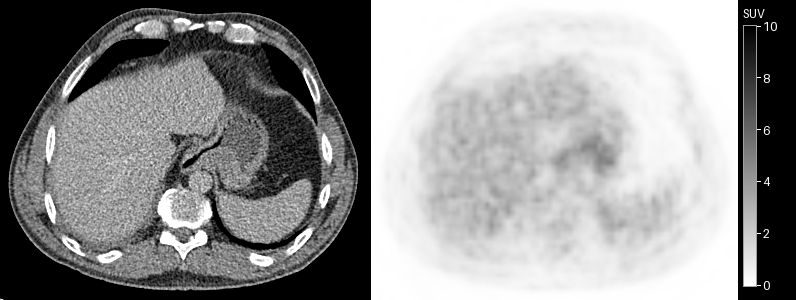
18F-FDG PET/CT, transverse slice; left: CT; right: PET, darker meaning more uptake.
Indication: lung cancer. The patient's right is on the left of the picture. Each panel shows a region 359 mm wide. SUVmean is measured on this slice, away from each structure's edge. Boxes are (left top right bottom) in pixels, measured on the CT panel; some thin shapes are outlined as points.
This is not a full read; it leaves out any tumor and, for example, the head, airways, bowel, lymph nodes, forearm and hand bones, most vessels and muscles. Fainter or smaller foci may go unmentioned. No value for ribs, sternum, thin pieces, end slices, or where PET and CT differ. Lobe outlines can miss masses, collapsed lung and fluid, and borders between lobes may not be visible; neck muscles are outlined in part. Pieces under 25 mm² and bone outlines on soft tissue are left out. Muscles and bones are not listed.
Lower chest and upper abdomen.
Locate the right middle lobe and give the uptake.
Outline 146,38 165,40 168,44 155,53 127,57 118,62 95,84 70,99 75,86 107,49 123,40; SUVmean about 0.5.
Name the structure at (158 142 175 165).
Inferior vena cava, SUVmean about 2.3.
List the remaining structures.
Liver: (53 60 225 238); SUVmean about 2.6
Stomach: (204 106 268 188); SUVmean about 2.8; within 1 cm of its outline or inside it: peak SUV 4.9 in this picture
Left lower lobe: outline 213,205 223,228 235,239 268,245 289,239 296,232 297,235 277,247 262,250 247,247 233,241 226,231 219,227 213,214
Spleen: (219 179 311 241); SUVmean about 2.3
Left upper lobe: outline 264,45 279,49 291,60 302,75 314,111 310,113 276,79; SUVmean about 0.3
Aorta: (189 171 212 191); SUVmean about 2.2